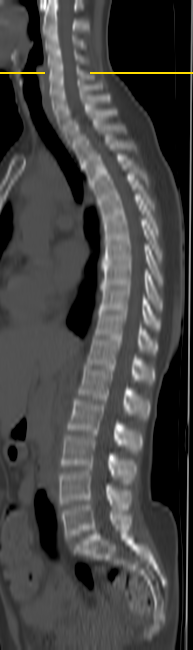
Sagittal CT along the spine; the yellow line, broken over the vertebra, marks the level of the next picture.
The line crosses the C5 vertebral body.
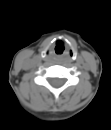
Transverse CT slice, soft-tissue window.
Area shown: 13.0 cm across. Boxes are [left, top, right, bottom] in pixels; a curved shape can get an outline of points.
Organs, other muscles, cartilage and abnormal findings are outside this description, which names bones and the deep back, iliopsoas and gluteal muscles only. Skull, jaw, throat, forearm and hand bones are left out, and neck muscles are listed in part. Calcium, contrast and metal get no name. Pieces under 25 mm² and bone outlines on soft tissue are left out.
[{"structure": "C5 vertebra", "location": "[34, 66, 79, 98]"}]